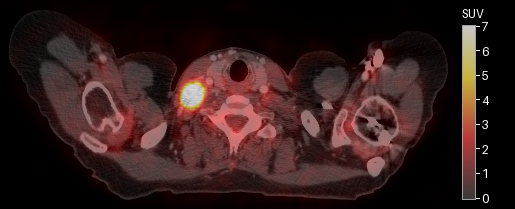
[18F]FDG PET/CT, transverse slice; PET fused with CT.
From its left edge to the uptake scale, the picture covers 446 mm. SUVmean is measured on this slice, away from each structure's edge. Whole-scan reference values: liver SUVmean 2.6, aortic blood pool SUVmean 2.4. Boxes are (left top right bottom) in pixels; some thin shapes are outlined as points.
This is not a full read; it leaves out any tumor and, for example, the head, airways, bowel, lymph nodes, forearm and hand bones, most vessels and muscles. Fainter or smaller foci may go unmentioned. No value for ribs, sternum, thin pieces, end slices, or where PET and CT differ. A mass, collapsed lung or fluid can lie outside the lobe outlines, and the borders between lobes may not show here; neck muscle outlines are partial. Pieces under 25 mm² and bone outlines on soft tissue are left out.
Lower neck and top of the chest.
The left thyroid lobe is at (252 66 266 89). Right thyroid lobe: (207 62 222 87). Left deep back muscles, (240 139 268 169), SUVmean about 1.0. Right deep back muscles (200 132 225 164): SUVmean about 1.0. Left clavicle at (302 111 319 136). Right clavicle (137 122 166 148): SUVmean about 0.9. Left humerus, (351 95 395 146), SUVmean about 0.7. The right humerus is at (82 81 123 135), SUVmean about 0.8. Left scapula, (332 111 365 147) and (367 157 383 175), SUVmean about 1.1. Right scapula, (81 131 106 152), SUVmean about 1.0. Vertebrae (parts of three levels) at (226 95 248 101) and outline 224,104 232,110 251,105 254,113 271,112 273,117 263,117 234,149 226,133 201,112 202,109 220,110 and (258 124 274 137).
Focal uptake in the lower neck, right of the midline, at (180 81 206 109): peak over SUV 7, where the scale ends.